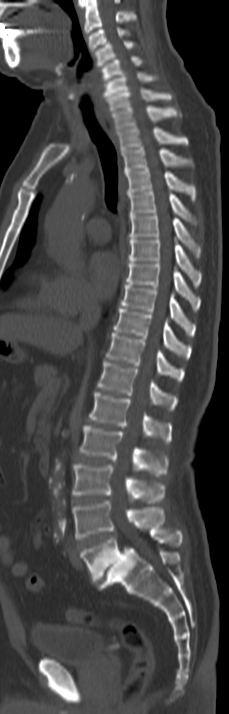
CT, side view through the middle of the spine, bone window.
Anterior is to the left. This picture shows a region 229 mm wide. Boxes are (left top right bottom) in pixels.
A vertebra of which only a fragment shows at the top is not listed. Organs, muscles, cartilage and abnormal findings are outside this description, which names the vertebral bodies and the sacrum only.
The vertebral bodies shown are:
C2: (85 0 100 32) (only partly shown)
C3: (89 31 105 47)
C4: (97 48 113 62)
C5: (103 63 118 77)
C6: (106 78 124 94)
C7: (109 93 129 108)
T1: (114 111 133 128)
T2: (119 129 139 147)
T3: (124 150 146 169)
T4: (127 171 150 191)
T5: (130 193 155 212)
T6: (131 216 158 236)
T7: (131 240 159 260)
T8: (128 264 159 284)
T9: (124 288 155 311)
T10: (116 310 150 335)
T11: (109 336 143 362)
T12: (100 366 135 392)
L1: (91 396 127 424)
L2: (81 428 119 455)
L3: (74 465 111 494)
L4: (74 502 113 536)
L5: (82 540 116 577)
Sacrum and coccyx: (101 546 192 698)